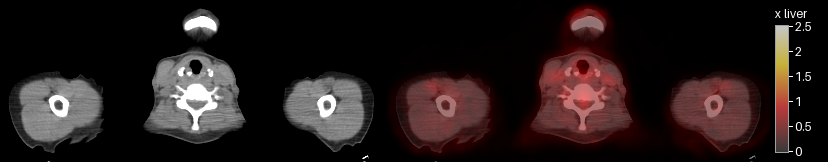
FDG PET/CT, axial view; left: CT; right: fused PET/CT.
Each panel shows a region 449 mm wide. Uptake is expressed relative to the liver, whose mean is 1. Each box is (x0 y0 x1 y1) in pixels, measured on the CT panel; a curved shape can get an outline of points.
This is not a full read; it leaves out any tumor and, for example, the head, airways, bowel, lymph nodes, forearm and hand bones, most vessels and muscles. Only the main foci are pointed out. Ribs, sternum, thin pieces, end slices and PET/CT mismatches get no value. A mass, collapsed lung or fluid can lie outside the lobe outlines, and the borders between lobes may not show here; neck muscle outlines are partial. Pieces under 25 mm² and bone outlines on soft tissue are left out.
Level of the lower cervical spine.
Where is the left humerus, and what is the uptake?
At (318 94 335 116); mean uptake 0.4 times the liver's.
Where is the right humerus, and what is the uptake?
At (49 95 67 115); mean uptake 0.4 times the liver's.
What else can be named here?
Cervical vertebra: outline 177,86 184,90 190,86 201,86 208,92 217,87 215,93 222,97 213,99 211,101 216,102 216,106 203,110 197,117 197,129 192,129 192,114 186,108 179,107 177,99 171,96 177,94; mean uptake 0.7 times the liver's
Left deep back muscles (part): (200 112 217 128); mean uptake 0.4 times the liver's
Right deep back muscles (part): (169 111 188 125); mean uptake 0.4 times the liver's